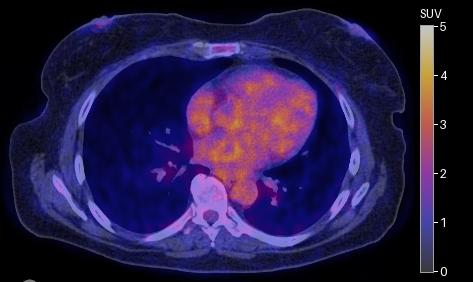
PET/CT with FDG, transverse slice; fused image.
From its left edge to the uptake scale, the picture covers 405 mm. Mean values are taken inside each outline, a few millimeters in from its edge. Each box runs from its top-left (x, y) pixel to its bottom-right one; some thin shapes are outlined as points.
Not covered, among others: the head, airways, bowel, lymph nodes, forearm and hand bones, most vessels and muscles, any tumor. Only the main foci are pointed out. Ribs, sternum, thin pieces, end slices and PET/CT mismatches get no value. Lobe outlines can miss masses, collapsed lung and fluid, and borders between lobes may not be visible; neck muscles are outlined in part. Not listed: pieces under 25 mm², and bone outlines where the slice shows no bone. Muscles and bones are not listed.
The slice passes through the chest.
The left lower lobe is at (244, 169) to (337, 234), SUVmean about 0.9. Right lower lobe (84, 149) to (208, 232): SUVmean about 0.9. Right middle lobe (84, 58) to (231, 160): SUVmean about 0.6. Left upper lobe, outline (276, 59) (297, 64) (316, 76) (342, 110) (349, 159) (337, 189) (316, 175) (278, 169) (297, 156) (309, 139) (317, 123) (320, 103) (318, 90) (302, 75) (280, 65), SUVmean about 0.6. Myocardium, outline (287, 80) (309, 84) (316, 93) (319, 108) (306, 142) (294, 154) (278, 159) (270, 152) (285, 147) (300, 134) (309, 112) (307, 96) (299, 88) (289, 88) (262, 115) (250, 114) (249, 107), SUVmean about 2.0. The left atrium is at (198, 132) to (268, 174), SUVmean about 2.7. Right atrium (184, 87) to (212, 132): SUVmean about 2.6. The left ventricle is at (243, 89) to (308, 151), SUVmean about 2.7. Right ventricle, (221, 67) to (286, 108), SUVmean about 2.2. The aorta is at (232, 180) to (257, 205) and (213, 104) to (237, 129), SUVmean about 2.6.